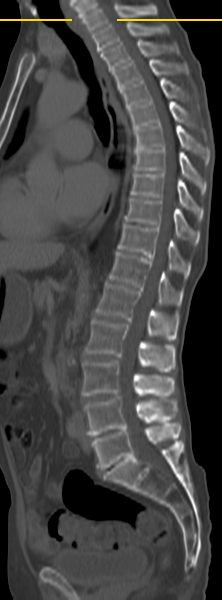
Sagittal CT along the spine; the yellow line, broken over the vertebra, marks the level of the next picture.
The line runs through the body of T1.
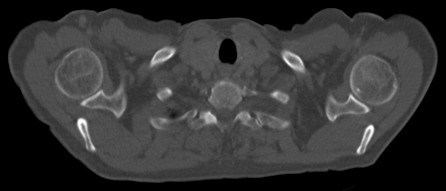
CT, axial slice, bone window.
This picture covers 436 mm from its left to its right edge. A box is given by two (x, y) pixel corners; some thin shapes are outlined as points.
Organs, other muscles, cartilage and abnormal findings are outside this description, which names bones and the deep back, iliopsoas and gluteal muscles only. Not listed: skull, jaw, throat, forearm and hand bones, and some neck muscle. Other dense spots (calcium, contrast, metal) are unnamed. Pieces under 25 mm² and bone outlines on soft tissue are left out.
On this slice:
T1 vertebra: (209, 81)-(242, 108) and (214, 120)-(222, 131)
Part of T2: (191, 111)-(216, 130) and (235, 111)-(260, 130)
Left 1st rib: (270, 91)-(288, 102)
Left 2nd rib: (255, 112)-(288, 128)
Right 1st rib: (157, 87)-(172, 100)
Right 2nd rib: (150, 118)-(173, 128) and (175, 109)-(198, 120)
Left clavicle: (280, 49)-(305, 74)
Right clavicle: (149, 46)-(176, 68)
Left humerus: (349, 55)-(397, 106)
Right humerus: (54, 47)-(102, 99)
Left scapula: (326, 92)-(371, 120) and (356, 124)-(374, 154)
Right scapula: (78, 84)-(125, 116) and (76, 117)-(95, 150)
Left deep back muscles: (232, 126)-(262, 154)
Right deep back muscles: (184, 127)-(219, 156)